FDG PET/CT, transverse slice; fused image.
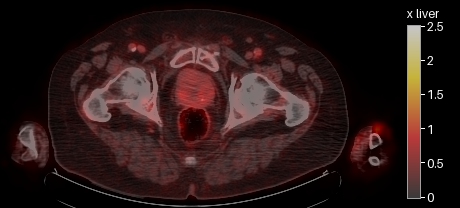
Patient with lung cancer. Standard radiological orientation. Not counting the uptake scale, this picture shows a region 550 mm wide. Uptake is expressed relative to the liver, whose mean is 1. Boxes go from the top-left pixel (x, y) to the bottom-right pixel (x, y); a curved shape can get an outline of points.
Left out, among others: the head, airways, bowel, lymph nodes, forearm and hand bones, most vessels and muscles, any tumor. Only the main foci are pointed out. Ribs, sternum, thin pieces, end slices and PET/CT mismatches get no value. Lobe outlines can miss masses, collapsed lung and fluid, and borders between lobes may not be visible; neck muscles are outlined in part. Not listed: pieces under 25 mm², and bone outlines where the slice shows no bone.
The slice passes through the pelvis.
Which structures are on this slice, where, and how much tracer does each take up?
[{"structure": "left femoral artery", "location": "(254, 48) to (260, 55)"}, {"structure": "right femoral artery", "location": "(129, 44) to (135, 50)"}, {"structure": "left femoral vein", "location": "(245, 52) to (252, 58)"}, {"structure": "right femoral vein", "location": "(137, 46) to (144, 52)"}, {"structure": "left gluteus maximus", "location": "(205, 131) to (301, 184)", "uptake": "mean uptake 0.2 times the liver's"}, {"structure": "right gluteus maximus", "location": "(97, 129) to (175, 182)", "uptake": "mean uptake 0.2 times the liver's"}, {"structure": "left iliopsoas", "location": "(263, 64) to (282, 83)", "uptake": "mean uptake 0.3 times the liver's"}, {"structure": "right iliopsoas", "location": "(107, 58) to (122, 71)", "uptake": "mean uptake 0.3 times the liver's"}, {"structure": "left hip bone around the acetabulum", "location": "outline (232, 75) (235, 77) (235, 85) (243, 101) (253, 107) (259, 107) (262, 112) (227, 130) (224, 127) (230, 116) (229, 89)", "uptake": "mean uptake 0.2 times the liver's"}, {"structure": "left pubic bone", "location": "(196, 48) to (218, 71)", "uptake": "mean uptake 0.4 times the liver's"}, {"structure": "right hip bone around the acetabulum", "location": "outline (153, 71) (156, 82) (155, 108) (160, 125) (128, 106) (130, 101) (139, 99) (152, 84) (151, 72)", "uptake": "mean uptake 0.4 times the liver's"}, {"structure": "right pubic bone", "location": "(170, 47) to (195, 67)", "uptake": "mean uptake 0.4 times the liver's"}, {"structure": "coccyx or lowest sacrum", "location": "(185, 157) to (195, 163)"}, {"structure": "left femur", "location": "(236, 73) to (308, 126)", "uptake": "mean uptake 0.1 times the liver's"}, {"structure": "right femur", "location": "(83, 67) to (149, 121)", "uptake": "mean uptake 0.2 times the liver's"}]